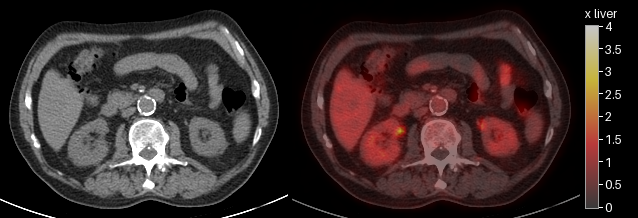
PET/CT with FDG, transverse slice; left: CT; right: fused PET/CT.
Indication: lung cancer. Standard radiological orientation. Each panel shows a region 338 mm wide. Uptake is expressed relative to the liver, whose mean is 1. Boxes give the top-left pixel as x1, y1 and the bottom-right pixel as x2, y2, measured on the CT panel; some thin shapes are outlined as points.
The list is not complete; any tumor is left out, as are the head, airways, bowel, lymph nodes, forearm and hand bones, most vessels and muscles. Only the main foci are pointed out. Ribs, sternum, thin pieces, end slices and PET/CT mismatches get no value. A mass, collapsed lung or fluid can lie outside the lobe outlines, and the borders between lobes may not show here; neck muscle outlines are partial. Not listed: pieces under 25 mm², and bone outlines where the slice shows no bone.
Abdomen.
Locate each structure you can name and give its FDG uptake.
| Structure | Location | Uptake |
|---|---|---|
| left kidney | x1=189 y1=117 x2=226 y2=155 | about 1.1 x liver |
| right kidney | x1=68 y1=119 x2=107 y2=165 | about 1.3 x liver |
| liver | x1=38 y1=69 x2=83 y2=150 | here 1.1 times the whole liver's mean |
| pancreas | x1=108 y1=92 x2=133 y2=106 | about 0.7 x liver |
| spleen | x1=232 y1=113 x2=251 y2=142 | about 0.6 x liver |
| aorta | x1=138 y1=95 x2=156 y2=114 | about 0.8 x liver |
| IVC | x1=122 y1=107 x2=134 y2=116 | - |
| left paraspinal muscles | x1=154 y1=166 x2=212 y2=196 | about 0.3 x liver |
| right paraspinal muscles | x1=88 y1=170 x2=143 y2=196 | about 0.4 x liver |
| left psoas muscle | x1=170 y1=125 x2=181 y2=154 | - |
| right psoas muscle | x1=115 y1=129 x2=126 y2=157 | - |
| vertebrae (parts of two levels) | outline 142,120 160,124 166,135 163,152 172,159 185,162 185,165 154,163 148,175 141,163 113,166 133,157 129,132 136,122 and x1=145 y1=182 x2=153 y2=187 | about 0.7 x liver |
| right ribs | x1=25 y1=98 x2=29 y2=107 and x1=32 y1=135 x2=38 y2=147 | - |
| left ribs | x1=254 y1=89 x2=258 y2=97 and x1=254 y1=129 x2=260 y2=143 | - |
On PET there is increased uptake at x1=105 y1=128 x2=111 y2=133, in or next to the right kidney (up to 2.7 x liver).